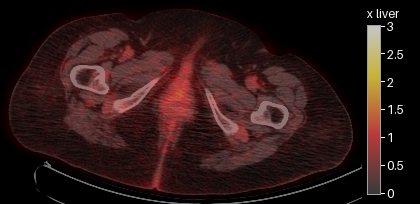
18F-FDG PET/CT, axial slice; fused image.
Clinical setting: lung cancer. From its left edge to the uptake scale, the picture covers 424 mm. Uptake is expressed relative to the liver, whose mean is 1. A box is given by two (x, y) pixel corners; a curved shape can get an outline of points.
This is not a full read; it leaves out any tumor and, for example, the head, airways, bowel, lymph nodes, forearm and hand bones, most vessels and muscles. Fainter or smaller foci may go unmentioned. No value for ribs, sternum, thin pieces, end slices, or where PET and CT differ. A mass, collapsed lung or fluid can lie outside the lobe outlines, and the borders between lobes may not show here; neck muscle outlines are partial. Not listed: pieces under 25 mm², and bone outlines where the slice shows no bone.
The slice passes through the pelvis.
Outlined structures:
Left gluteus maximus: (204, 136)-(281, 170); mean uptake 0.3 times the liver's
Right gluteus maximus: (66, 100)-(121, 146); mean uptake 0.3 times the liver's
Right iliopsoas: (104, 63)-(109, 69)
Left inferior pubic (ischiopubic) ramus and ischium: outline (205, 89) (211, 94) (219, 111) (236, 124) (236, 132) (228, 135) (217, 123)
Right inferior pubic (ischiopubic) ramus and ischium: outline (155, 78) (158, 78) (157, 81) (137, 104) (119, 113) (113, 109) (116, 100) (129, 97); mean uptake 0.6 times the liver's
Left femur: (251, 101)-(288, 128); mean uptake 0.2 times the liver's
Right femur: (70, 65)-(108, 93); mean uptake 0.4 times the liver's